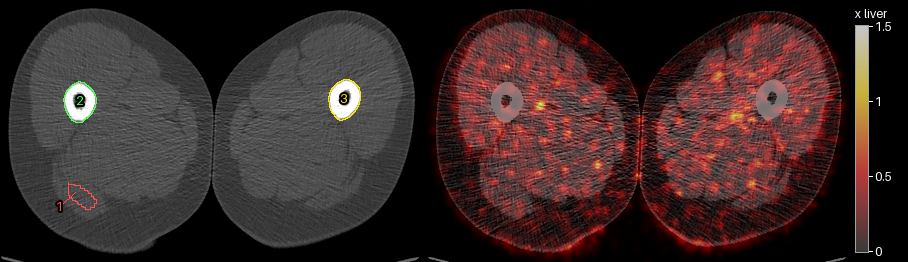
18F-FDG PET/CT, transverse slice (bone window); CT on the left, PET fused with CT on the right.
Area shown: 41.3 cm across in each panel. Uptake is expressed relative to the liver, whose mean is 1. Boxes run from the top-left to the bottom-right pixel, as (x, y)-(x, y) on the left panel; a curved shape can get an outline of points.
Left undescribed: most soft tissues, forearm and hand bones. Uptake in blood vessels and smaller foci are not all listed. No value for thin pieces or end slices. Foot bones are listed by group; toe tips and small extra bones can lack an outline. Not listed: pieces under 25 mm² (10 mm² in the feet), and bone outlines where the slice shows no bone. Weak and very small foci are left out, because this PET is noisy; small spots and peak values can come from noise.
The slice passes through the thighs.
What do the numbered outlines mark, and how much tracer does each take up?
1: right gluteus maximus
2: right femur, mean uptake 0.1 times the liver's
3: left femur, mean uptake 0.1 times the liver's